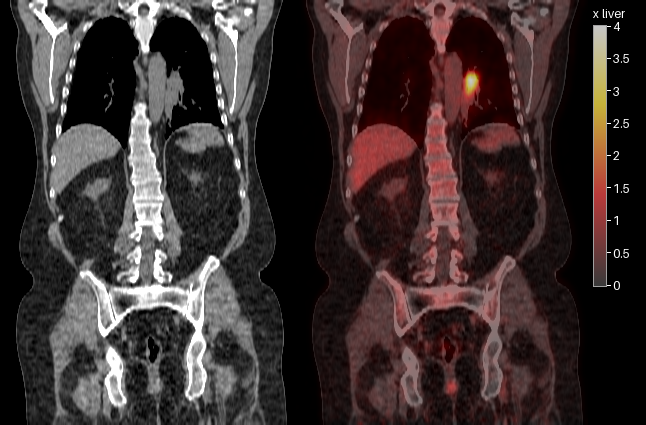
FDG PET/CT, coronal view; left: CT; right: fused PET/CT.
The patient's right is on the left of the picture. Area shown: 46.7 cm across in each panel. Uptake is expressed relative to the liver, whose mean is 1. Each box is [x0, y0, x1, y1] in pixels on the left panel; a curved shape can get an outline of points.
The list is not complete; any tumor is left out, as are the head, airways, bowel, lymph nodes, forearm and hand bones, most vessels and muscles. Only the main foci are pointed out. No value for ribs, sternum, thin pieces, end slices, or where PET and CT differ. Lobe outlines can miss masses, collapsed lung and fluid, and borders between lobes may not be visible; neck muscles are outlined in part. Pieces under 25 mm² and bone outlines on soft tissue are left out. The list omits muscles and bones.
The plane lies in the back part of the trunk.
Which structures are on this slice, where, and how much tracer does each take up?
Outlined structures:
- Left kidney: [190, 172, 203, 183]
- Right kidney: [83, 178, 110, 199]
- Liver: [51, 125, 120, 193]; mean uptake on this slice 1.0 times the whole liver's mean
- Left lower lobe: [166, 69, 223, 136] and [167, 62, 175, 71]; mean uptake 0.4 times the liver's
- Right lower lobe: [63, 59, 135, 146]; mean uptake 0.3 times the liver's
- Left upper lobe: [150, 16, 212, 71]; mean uptake 0.3 times the liver's
- Right upper lobe: [76, 16, 137, 71]; mean uptake 0.3 times the liver's
- Spleen: [176, 122, 224, 152]; mean uptake 0.7 times the liver's
- Aorta: [148, 53, 165, 124]; mean uptake 0.7 times the liver's
A focus of increased uptake lies in the chest, left of the midline, next to the left lower lobe and the aorta, at [168, 72, 183, 96]; peak above 4 times the liver's mean, the top of the scale.